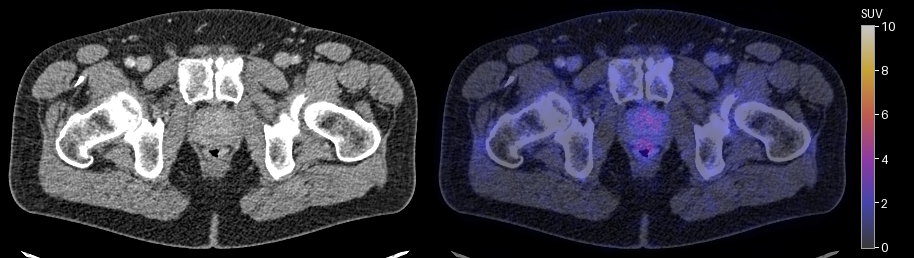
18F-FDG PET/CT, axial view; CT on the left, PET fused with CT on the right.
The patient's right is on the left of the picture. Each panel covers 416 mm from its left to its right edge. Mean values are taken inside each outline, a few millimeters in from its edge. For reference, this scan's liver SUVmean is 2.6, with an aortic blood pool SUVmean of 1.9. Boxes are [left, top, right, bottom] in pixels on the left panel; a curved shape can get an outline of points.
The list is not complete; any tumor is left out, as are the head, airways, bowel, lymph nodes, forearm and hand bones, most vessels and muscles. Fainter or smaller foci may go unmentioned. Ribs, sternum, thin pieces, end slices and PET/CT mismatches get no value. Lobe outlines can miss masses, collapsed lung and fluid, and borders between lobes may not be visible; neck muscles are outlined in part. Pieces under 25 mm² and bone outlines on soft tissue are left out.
Pelvis.
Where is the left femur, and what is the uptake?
At [287, 93, 379, 161]; SUVmean 0.7.
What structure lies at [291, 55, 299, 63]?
Left femoral artery.
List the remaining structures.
Right ischium: [126, 120, 162, 179]; SUVmean 0.9
Right iliopsoas: [88, 61, 124, 91]; SUVmean 0.7
Right pubic bone: [179, 60, 212, 103]; SUVmean 1.4
Left femoral vein: [274, 52, 290, 66]
Left gluteus maximus: [243, 160, 384, 219]; SUVmean 0.6
Right gluteus maximus: [45, 164, 186, 217]; SUVmean 0.5
Right femoral artery: [125, 58, 133, 66]
Left pubic bone: [216, 58, 242, 103]; SUVmean 1.5
Left iliopsoas: [305, 63, 339, 99]; SUVmean 1.1
Left ischium: [263, 118, 296, 179]; SUVmean 1.0
Right femoral vein: [136, 57, 150, 69]
Right femur: [56, 91, 144, 167]; SUVmean 0.9